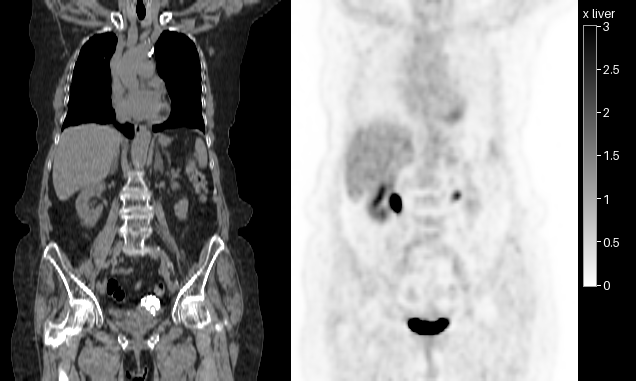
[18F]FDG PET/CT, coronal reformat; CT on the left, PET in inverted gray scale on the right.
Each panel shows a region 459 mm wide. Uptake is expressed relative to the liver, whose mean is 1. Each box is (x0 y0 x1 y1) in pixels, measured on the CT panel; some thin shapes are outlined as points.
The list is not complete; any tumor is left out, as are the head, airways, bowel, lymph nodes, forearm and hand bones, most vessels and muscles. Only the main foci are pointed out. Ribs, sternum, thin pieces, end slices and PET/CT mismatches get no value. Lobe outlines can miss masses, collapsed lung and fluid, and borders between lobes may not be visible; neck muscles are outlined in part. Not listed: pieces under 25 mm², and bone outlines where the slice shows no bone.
The plane lies in the middle of the trunk.
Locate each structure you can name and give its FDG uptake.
On this slice:
- Left adrenal gland: (154 150 162 174)
- Right adrenal gland: (109 156 118 174)
- Urinary bladder: (116 319 158 330); peak above 3 times the liver's mean, the top of the scale
- Left kidney: (171 181 178 189)
- Right kidney: (75 184 104 227); mean uptake 1.7 times the liver's
- Liver: (53 125 121 199); here 1.1 times the whole liver's mean
- Left lower lobe: (153 103 204 130); mean uptake 0.2 times the liver's
- Right lower lobe: outline 100,103 102,106 111,106 114,109 115,121 119,125 125,125 126,122 132,125 132,136 126,136 112,121 109,121 108,124 100,124 99,121 83,121 82,124 68,124 62,130 62,125 68,112 80,112 81,109 86,109 87,106 99,106; mean uptake 0.4 times the liver's
- Right middle lobe: (68 75 110 111); mean uptake 0.3 times the liver's
- Left upper lobe: (156 31 201 108); mean uptake 0.3 times the liver's
- Right upper lobe: (73 31 116 77); mean uptake 0.3 times the liver's
- Pancreas: (172 172 178 177)
- Spleen: (195 137 206 168); mean uptake 0.7 times the liver's
- Stomach: (159 134 169 146)
- Left thyroid lobe: (141 9 151 27)
- Right thyroid lobe: (127 6 136 21)
- Myocardium: (151 103 168 124)
- Left atrium: (129 91 159 118); mean uptake 0.8 times the liver's
- Right atrium: (111 84 129 118); mean uptake 0.8 times the liver's
- Left ventricle: (153 106 159 118)
- Aorta: (120 44 149 86) and (130 131 151 168); mean uptake 0.8 times the liver's
- Left iliac artery: outline 155,247 159,247 160,250 163,250 163,252 166,253 167,258 172,262 173,271 170,271 168,265 162,261 and (174 281 178 286)
- Right iliac artery: (102 259 115 268) and (96 281 100 289)
- Left iliac vein: (147 247 158 258) and (168 281 174 293)
- Right common iliac vein: (113 240 122 255)
- Right iliac vein: (100 281 105 293)
- Inferior vena cava: (116 116 128 121)
- Pulmonary artery: (137 62 153 77); mean uptake 0.8 times the liver's
- Left gluteus medius: (217 253 238 311); mean uptake 0.4 times the liver's
- Right gluteus medius: (34 262 52 324); mean uptake 0.4 times the liver's
- Left gluteus minimus: (206 269 221 311); mean uptake 0.5 times the liver's
- Right gluteus minimus: (51 269 65 318); mean uptake 0.4 times the liver's
- Left iliopsoas: outline 159,206 167,225 167,230 170,236 173,237 173,243 178,252 183,253 184,259 186,256 186,261 179,261 176,253 169,249 163,239 157,218 and outline 203,247 207,247 207,255 202,268 196,271 186,283 182,283 187,272 190,271 194,262 197,261 and (198 334 208 355); mean uptake 0.3 times the liver's
- Right iliopsoas: outline 113,203 116,203 117,206 115,236 101,268 96,272 92,289 87,289 81,280 78,280 71,271 65,268 64,262 66,259 67,262 74,265 75,269 82,269 84,262 89,261 96,237 104,227 and (69 340 75 355); mean uptake 0.5 times the liver's
- Left ilium and acetabulum: outline 215,234 222,240 224,249 220,250 209,269 203,287 203,299 201,302 190,302 189,305 185,305 180,315 180,321 172,321 172,312 180,290 203,268 209,252 209,244; mean uptake 0.4 times the liver's
- Left pubic bone: (146 334 158 349)
- Right ilium and acetabulum: outline 48,244 55,244 66,271 71,272 78,281 81,281 87,290 91,290 101,312 102,324 96,324 96,319 93,318 91,311 86,311 85,308 74,308 73,305 70,305 67,287 61,275 53,262 49,258 44,258; mean uptake 0.5 times the liver's
- Right pubic bone: (118 337 127 349)
- Left clavicle: (160 12 171 24)
- Right clavicle: (111 12 122 30)
- Left femur: (181 303 210 327) and (215 325 222 330); mean uptake 0.2 times the liver's
- Right femur: (45 306 94 349) and (59 365 68 380); mean uptake 0.3 times the liver's
- Vertebrae (parts of four levels): (123 172 146 189) and (121 194 150 211) and (121 215 151 230) and (124 231 144 252); mean uptake 0.6 times the liver's
- Right ribs: (100 28 109 33) and (70 62 74 68) and (67 75 71 80) and (65 87 68 93) and (64 97 68 105) and (61 112 65 121) and (55 134 58 143) and (48 162 50 168)
- Left ribs: (169 28 179 33) and (201 62 204 68) and (201 75 204 80) and (202 84 205 93) and (201 97 205 105) and (203 116 206 124) and (206 137 209 146) and (210 159 213 168)
On PET there is increased uptake at (82 184 93 205), (90 212 92 214) and (98 194 110 211), in or next to the right kidney (highest among them: peak above 3 times the liver's mean, the top of the scale).
There is also increased uptake at (163 194 168 199) (peak uptake 2.7 times the liver's mean).